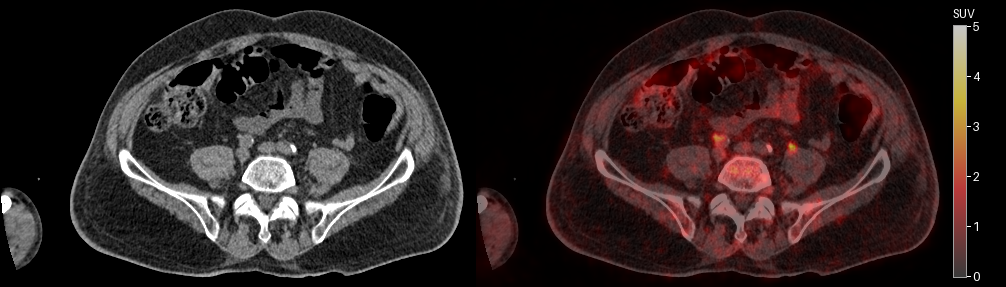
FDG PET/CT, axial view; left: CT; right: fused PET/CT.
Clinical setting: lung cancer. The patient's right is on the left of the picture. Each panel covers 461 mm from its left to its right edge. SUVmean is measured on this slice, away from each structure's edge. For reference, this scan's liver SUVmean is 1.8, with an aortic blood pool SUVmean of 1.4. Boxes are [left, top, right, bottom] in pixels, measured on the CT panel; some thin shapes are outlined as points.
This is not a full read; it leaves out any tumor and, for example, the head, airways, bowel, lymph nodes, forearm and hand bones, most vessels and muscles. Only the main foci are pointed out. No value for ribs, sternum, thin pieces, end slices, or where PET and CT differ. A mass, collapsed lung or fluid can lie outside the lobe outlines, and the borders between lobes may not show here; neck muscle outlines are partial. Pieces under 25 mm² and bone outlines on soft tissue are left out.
Pelvis.
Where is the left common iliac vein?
At [258, 142, 277, 155].
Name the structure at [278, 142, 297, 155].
Left iliac artery.
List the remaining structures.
Right deep back muscles: [221, 216, 257, 256]; SUVmean 0.6
Right ilium: outline 121,149 128,150 159,184 205,199 209,214 218,225 215,240 207,237 198,216 183,201 126,174 121,167; SUVmean 0.8
Right gluteus medius: outline 129,179 183,203 199,220 199,228 194,230 165,208 132,192 126,182; SUVmean 0.6
Right common iliac vein: [235, 148, 248, 161]
Left gluteus medius: outline 395,185 404,186 404,192 393,204 331,232 335,222 348,211; SUVmean 0.5
Left iliacus: outline 388,166 384,176 364,192 337,201 332,199 332,196 341,189 367,182
Left deep back muscles: [272, 223, 308, 258]; SUVmean 0.6
Left ilium: outline 405,147 413,159 409,177 345,210 326,231 323,240 313,243 312,231 321,221 325,205 352,201 374,190 387,177; SUVmean 0.6
Vertebra: [242, 158, 294, 192] and outline 247,202 251,202 259,213 268,218 266,226 271,235 268,240 259,238 261,224 257,218 252,215 238,214 239,208 and [272, 204, 294, 218]; SUVmean 1.4
Right psoas: [192, 146, 233, 179]; SUVmean 0.6
Sacrum: [305, 202, 323, 212] and [212, 196, 225, 207]
Left psoas: [306, 148, 347, 187]; SUVmean 0.5
Right iliac artery: [240, 134, 253, 147]
Right iliacus: [172, 183, 196, 192]